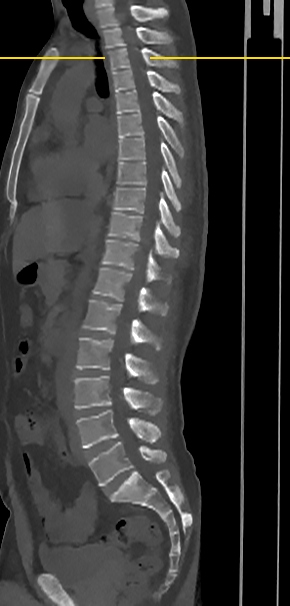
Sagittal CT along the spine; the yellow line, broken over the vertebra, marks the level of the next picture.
The line runs through the body of T3.
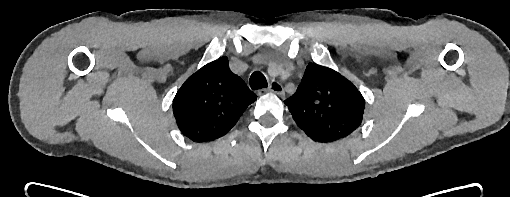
Transverse CT slice, soft-tissue window.
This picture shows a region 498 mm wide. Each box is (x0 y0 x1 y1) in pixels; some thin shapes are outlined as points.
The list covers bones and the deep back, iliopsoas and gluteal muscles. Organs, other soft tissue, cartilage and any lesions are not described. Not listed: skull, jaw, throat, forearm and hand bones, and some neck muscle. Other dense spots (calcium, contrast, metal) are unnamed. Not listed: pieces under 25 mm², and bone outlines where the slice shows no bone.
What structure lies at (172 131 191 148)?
Right 3rd rib.
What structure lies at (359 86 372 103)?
Left 2nd rib.
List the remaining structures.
Left clavicle: (290 40 298 55)
Left humerus: (440 42 464 70)
Right humerus: (68 45 93 75)
Left deep back muscles: (270 135 301 165)
Left 3rd rib: (363 121 371 137)
Right clavicle: (234 39 239 49)
Left 1st rib: (312 41 337 71)
Left scapula: outline 411,105 422,106 424,110 418,116 409,118 390,141 362,161 356,162 363,153 372,151 396,132
Right deep back muscles: (230 134 260 164)
Right 2nd rib: (162 88 175 110)
Right 1st rib: outline 227,31 228,38 220,56 198,68 199,61 210,43
Sternum: (238 25 295 45)
Right scapula: outline 116,108 123,111 135,135 154,153 172,162 175,167 170,167 148,152 126,124 108,118 107,111
T3 vertebra: (253 94 282 118) and outline 250,123 258,123 263,129 284,125 284,132 274,136 270,142 264,161 262,140 250,130 248,127